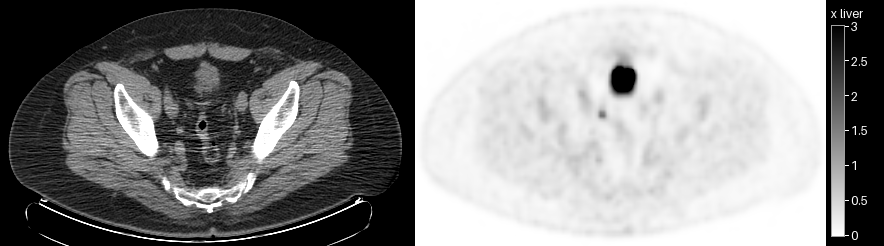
[18F]FDG PET/CT, transverse slice; CT on the left, PET in inverted gray scale on the right.
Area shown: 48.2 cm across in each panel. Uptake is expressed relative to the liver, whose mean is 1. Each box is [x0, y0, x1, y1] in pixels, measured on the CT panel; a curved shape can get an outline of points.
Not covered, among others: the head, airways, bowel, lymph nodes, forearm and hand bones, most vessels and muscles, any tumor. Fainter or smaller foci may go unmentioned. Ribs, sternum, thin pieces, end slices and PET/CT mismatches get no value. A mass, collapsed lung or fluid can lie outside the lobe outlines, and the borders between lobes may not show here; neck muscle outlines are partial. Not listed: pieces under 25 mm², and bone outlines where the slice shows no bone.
Pelvis.
The urinary bladder is at [200, 72, 216, 85]. The left external iliac artery is at [239, 92, 246, 97]. Right external iliac artery at [164, 91, 171, 105]. Left external iliac vein: [236, 97, 246, 111]. The right external iliac vein is at [166, 102, 177, 117]. Left gluteus maximus, outline 334,151 342,153 342,161 334,169 257,208 242,208 243,199 279,171, mean uptake 0.3 times the liver's. Right gluteus maximus outline 70,149 133,174 161,189 176,203 177,213 162,213 79,174 68,162: mean uptake 0.3 times the liver's. Left gluteus medius [275, 83, 346, 164]: mean uptake 0.3 times the liver's. Right gluteus medius, [68, 88, 118, 157] and [126, 157, 138, 164], mean uptake 0.4 times the liver's. The left gluteus minimus is at outline 312,83 320,88 314,115 304,129 291,139 285,140 284,134 301,113 304,89, mean uptake 0.3 times the liver's. The right gluteus minimus is at outline 97,84 102,84 108,90 112,115 129,136 133,146 115,138 101,121 93,94, mean uptake 0.3 times the liver's. Left iliopsoas, [249, 64, 309, 118], mean uptake 0.3 times the liver's. The right iliopsoas is at [107, 67, 159, 116], mean uptake 0.3 times the liver's. Left ilium, [253, 82, 298, 160] and [246, 173, 254, 190], mean uptake 0.4 times the liver's. Right ilium [114, 84, 156, 156]: mean uptake 0.5 times the liver's. Sacrum, [173, 181, 246, 211], mean uptake 0.4 times the liver's.